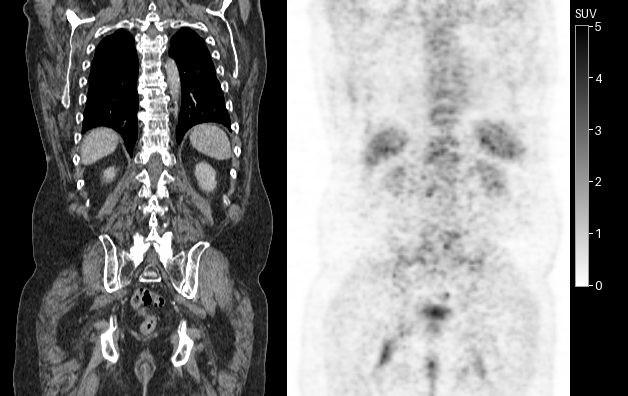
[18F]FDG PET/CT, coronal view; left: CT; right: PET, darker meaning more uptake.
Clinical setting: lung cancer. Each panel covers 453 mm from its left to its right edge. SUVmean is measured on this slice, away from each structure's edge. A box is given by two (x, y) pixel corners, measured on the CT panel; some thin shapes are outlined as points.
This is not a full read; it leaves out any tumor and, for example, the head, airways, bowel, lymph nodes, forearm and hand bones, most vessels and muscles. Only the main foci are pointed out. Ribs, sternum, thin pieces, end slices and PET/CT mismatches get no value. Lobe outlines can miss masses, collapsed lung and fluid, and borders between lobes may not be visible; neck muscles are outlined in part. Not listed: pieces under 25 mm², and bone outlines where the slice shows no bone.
The plane lies in the back part of the trunk.
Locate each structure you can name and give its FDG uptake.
[{"structure": "left kidney", "location": "(194, 161)-(216, 190)"}, {"structure": "right kidney", "location": "(102, 165)-(115, 181)"}, {"structure": "liver", "location": "(81, 128)-(118, 164)", "uptake": "mean SUV 2.3"}, {"structure": "lower lobe of the left lung", "location": "(169, 36)-(230, 142)", "uptake": "mean SUV 0.7, well below the liver"}, {"structure": "lower lobe of the right lung", "location": "(82, 60)-(137, 155)", "uptake": "mean SUV 0.6, well below the liver"}, {"structure": "upper lobe of the left lung", "location": "(175, 28)-(196, 35)"}, {"structure": "upper lobe of the right lung", "location": "(90, 28)-(137, 72)", "uptake": "mean SUV 0.5, well below the liver"}, {"structure": "spleen", "location": "(189, 124)-(231, 159)", "uptake": "mean SUV 2.3, similar to the liver"}, {"structure": "aorta", "location": "(165, 58)-(180, 102)", "uptake": "mean SUV 1.6, below the liver"}, {"structure": "left paraspinal muscles", "location": "(161, 201)-(198, 241) and (157, 0)-(175, 18)", "uptake": "mean SUV 0.9"}, {"structure": "right paraspinal muscles", "location": "(112, 205)-(144, 243) and (128, 0)-(146, 18)", "uptake": "mean SUV 0.9"}, {"structure": "left gluteus maximus", "location": "(218, 306)-(250, 395)", "uptake": "mean SUV 0.7"}, {"structure": "right gluteus maximus", "location": "(40, 268)-(75, 395)", "uptake": "mean SUV 0.5"}, {"structure": "left gluteus medius", "location": "(199, 248)-(235, 316)", "uptake": "mean SUV 0.7"}, {"structure": "right gluteus medius", "location": "(81, 238)-(103, 290)", "uptake": "mean SUV 0.8"}, {"structure": "left iliac bone", "location": "(181, 242)-(208, 297)", "uptake": "mean SUV 1.2"}, {"structure": "left pelvic bone", "location": "(171, 321)-(192, 367)", "uptake": "mean SUV 0.8"}, {"structure": "right iliac bone", "location": "(98, 235)-(117, 292)", "uptake": "mean SUV 1.3"}, {"structure": "right pelvic bone", "location": "(100, 315)-(118, 363)", "uptake": "mean SUV 1.1"}, {"structure": "sacrum", "location": "(160, 251)-(184, 292) and (117, 250)-(142, 286) and (140, 267)-(159, 281)", "uptake": "mean SUV 1.2"}, {"structure": "left scapula", "location": "outline (223, 0) (231, 0) (223, 11) (224, 20) (218, 14) (210, 14) (206, 10) (206, 8) (208, 8) (210, 11) (217, 11) (221, 8) and outline (226, 21) (228, 27) (230, 28) (233, 48) (236, 54) (236, 76) (234, 76) (233, 74) (235, 68) (235, 56)"}, {"structure": "right scapula", "location": "outline (66, 9) (72, 9) (73, 12) (75, 13) (76, 16) (78, 17) (79, 19) (90, 19) (91, 17) (94, 17) (94, 20) (92, 20) (91, 22) (83, 22) (82, 23) (79, 23) (78, 25) (76, 26) (76, 27) (74, 27) (73, 28) (72, 35) (70, 38) (70, 44) (71, 45) (71, 52) (70, 53) (70, 65) (68, 69) (68, 72) (67, 73) (67, 82) (68, 83) (68, 97) (69, 98) (69, 102) (67, 106) (64, 106) (62, 102) (62, 96) (63, 95) (63, 92) (65, 89) (65, 84) (66, 83) (66, 75) (67, 74) (67, 71) (68, 70) (68, 64) (69, 63) (69, 58) (70, 57) (70, 49) (71, 48) (70, 46) (70, 38) (71, 37) (71, 24) (69, 22) (68, 22) (68, 19) (66, 16)", "uptake": "mean SUV 1.1"}, {"structure": "vertebrae (parts of 17 levels)", "location": "(149, 4)-(155, 10) and (145, 13)-(158, 22) and (131, 19)-(148, 29) and (155, 19)-(170, 29) and (140, 34)-(161, 50) and (141, 51)-(160, 63) and (140, 64)-(160, 76) and (138, 75)-(165, 89) and (138, 86)-(168, 102) and (138, 101)-(168, 115) and (138, 114)-(168, 132) and (143, 133)-(168, 151) and (141, 150)-(150, 162) and (159, 150)-(168, 164) and (136, 169)-(148, 185) and (157, 171)-(172, 196) and (138, 184)-(144, 196) and (162, 186)-(168, 196) and (145, 188)-(149, 196) and (143, 195)-(162, 215) and (165, 206)-(167, 209) and (149, 212)-(156, 224) and outline (152, 225) (156, 231) (156, 234) (160, 238) (164, 233) (170, 231) (169, 234) (165, 236) (163, 245) (161, 245) (154, 237) (153, 239) (146, 239) and (154, 233)-(170, 254) and (133, 235)-(148, 252) and (138, 236)-(142, 245)", "uptake": "mean SUV 1.8"}, {"structure": "right ribs", "location": "(117, 21)-(131, 27) and (95, 26)-(108, 37) and (135, 34)-(140, 42) and (86, 45)-(92, 53) and (138, 49)-(140, 52) and (82, 62)-(88, 70) and (79, 77)-(85, 87) and (79, 94)-(85, 104) and (76, 113)-(81, 123) and (74, 133)-(80, 144) and (73, 154)-(78, 164) and (135, 156)-(140, 162) and (77, 180)-(83, 189) and (86, 199)-(87, 205)"}, {"structure": "left ribs", "location": "(173, 21)-(186, 27) and (188, 23)-(206, 31) and (162, 36)-(166, 46) and (206, 38)-(214, 44) and (212, 51)-(219, 59) and (217, 66)-(222, 76) and (221, 83)-(227, 91) and (226, 101)-(231, 112) and (232, 122)-(237, 132) and (234, 146)-(239, 157) and (171, 156)-(174, 162) and (231, 169)-(235, 177) and (223, 195)-(229, 204)"}]
Further areas of uptake in the abdomen or pelvis: (146, 310)-(149, 314); SUV up to 4.3 here.